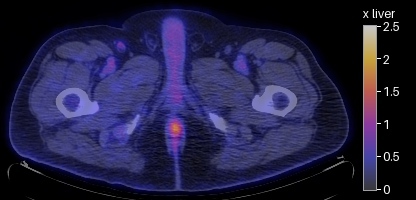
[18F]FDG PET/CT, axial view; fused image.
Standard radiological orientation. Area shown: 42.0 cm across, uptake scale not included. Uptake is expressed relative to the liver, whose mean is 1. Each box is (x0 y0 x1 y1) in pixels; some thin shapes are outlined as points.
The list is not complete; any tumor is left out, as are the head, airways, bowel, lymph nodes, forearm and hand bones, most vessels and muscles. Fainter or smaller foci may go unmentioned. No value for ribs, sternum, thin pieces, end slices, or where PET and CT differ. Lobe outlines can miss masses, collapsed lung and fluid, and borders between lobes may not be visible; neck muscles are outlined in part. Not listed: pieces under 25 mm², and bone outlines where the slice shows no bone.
The slice passes through the pelvis.
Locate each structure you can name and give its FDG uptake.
Left gluteus maximus (213 124 311 169): mean uptake 0.2 times the liver's. Right gluteus maximus, (46 130 142 170), mean uptake 0.3 times the liver's. Left inferior pubic (ischiopubic) ramus and ischium: (209 113 225 131). The right inferior pubic (ischiopubic) ramus and ischium are at (125 115 139 133). Left femur (253 85 296 115): mean uptake 0.3 times the liver's. Right femur, (56 87 98 117), mean uptake 0.5 times the liver's.